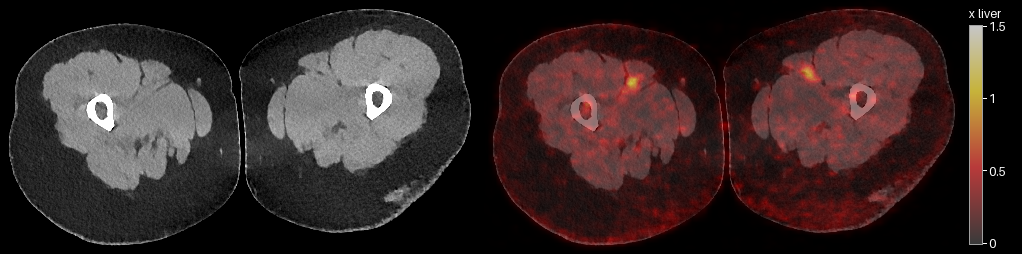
FDG PET/CT, transverse slice; CT on the left, PET fused with CT on the right.
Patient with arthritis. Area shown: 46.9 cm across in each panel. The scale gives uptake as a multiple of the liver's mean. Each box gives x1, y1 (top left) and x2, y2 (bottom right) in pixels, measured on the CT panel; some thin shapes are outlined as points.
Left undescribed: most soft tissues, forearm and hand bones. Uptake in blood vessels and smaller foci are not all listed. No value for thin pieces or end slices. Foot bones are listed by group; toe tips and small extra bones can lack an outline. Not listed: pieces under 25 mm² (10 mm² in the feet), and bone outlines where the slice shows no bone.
Thighs.
| Structure | Location | Uptake |
|---|---|---|
| left femur | x1=365 y1=81 x2=392 y2=119 | mean uptake 0.3 times the liver's |
| right femur | x1=86 y1=92 x2=114 y2=129 | mean uptake 0.3 times the liver's |